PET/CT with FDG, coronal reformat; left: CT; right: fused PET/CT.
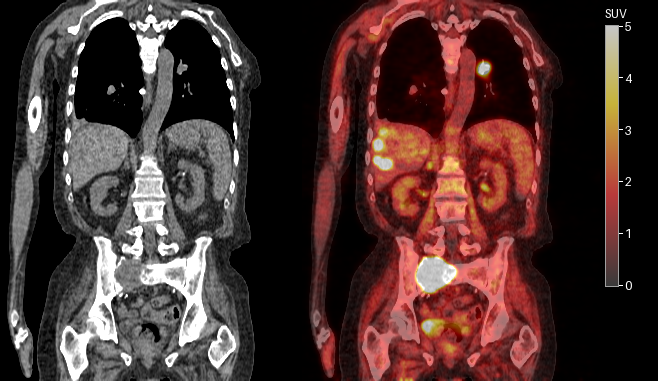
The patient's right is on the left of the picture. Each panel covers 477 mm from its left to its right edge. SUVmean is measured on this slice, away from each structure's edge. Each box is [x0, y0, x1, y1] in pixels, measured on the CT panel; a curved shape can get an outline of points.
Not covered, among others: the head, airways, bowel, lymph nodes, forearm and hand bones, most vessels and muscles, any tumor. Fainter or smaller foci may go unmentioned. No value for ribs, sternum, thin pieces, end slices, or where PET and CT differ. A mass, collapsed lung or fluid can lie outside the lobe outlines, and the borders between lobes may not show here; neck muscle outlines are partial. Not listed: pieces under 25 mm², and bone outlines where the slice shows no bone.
The plane lies in the back part of the trunk.
Structures:
- Left adrenal gland: [168, 145, 170, 151]
- Right adrenal gland: [122, 154, 128, 168]
- Left kidney: [176, 160, 204, 211]; SUVmean about 2.2, similar to the liver
- Right kidney: [89, 175, 118, 215]; SUVmean about 2.4, similar to the liver
- Liver: [70, 124, 128, 189]; SUVmean about 2.1 away from the foci
- Left lower lobe: [161, 23, 232, 138]; SUVmean about 0.3, well below the liver
- Right lower lobe: [75, 54, 142, 136]; SUVmean about 0.5, well below the liver
- Right middle lobe: [74, 88, 93, 110]
- Left upper lobe: [182, 21, 189, 22]
- Right upper lobe: [75, 19, 137, 95]; SUVmean about 0.3, well below the liver
- Spleen: [185, 118, 231, 198]; SUVmean about 2.2, similar to the liver
- Stomach: [166, 122, 199, 147]; SUVmean about 2.1, similar to the liver
- Aorta: [143, 49, 173, 149]; SUVmean about 1.5, below the liver
- Left deep back muscles: [153, 2, 170, 20]; SUVmean about 1.3
- Right deep back muscles: [129, 2, 147, 20]; SUVmean about 1.3
- Left gluteus medius: [204, 248, 229, 322]; SUVmean about 1.6
- Right gluteus medius: outline 93,248 95,248 93,279 79,307 73,313 68,326 63,327 62,315 66,300 80,281 83,267; SUVmean about 1.5
- Left gluteus minimus: [204, 297, 214, 320]
- Right gluteus minimus: outline 94,285 95,297 89,311 83,320 77,322 74,326 69,326 71,321 82,311; SUVmean about 1.2
- Left psoas: outline 165,186 168,191 173,217 182,231 181,237 174,235 169,224 166,213 167,193 165,192; SUVmean about 2.3
- Right psoas: [117, 188, 131, 234]; SUVmean about 2.4
- Left ilium and acetabulum: [178, 236, 210, 346]; SUVmean about 1.6
- Left inferior pubic (ischiopubic) ramus and ischium: [165, 353, 177, 367]
- Right ilium and acetabulum: [89, 236, 116, 342]; SUVmean about 1.5
- Right inferior pubic (ischiopubic) ramus and ischium: [120, 353, 130, 365]
- Sacrum: [115, 257, 185, 292] and [121, 257, 125, 260]; SUVmean about 1.8 away from the focus
- Left femur: [208, 325, 235, 367] and [197, 323, 204, 331]; SUVmean about 1.2
- Right femur: [60, 317, 103, 380]; SUVmean about 1.3
- Right humerus: [28, 96, 40, 132]; SUVmean about 1.1
- Left scapula: outline 199,8 210,11 210,18 223,28 224,33 230,39 229,44 232,52 237,54 240,60 239,65 234,65 232,61 227,38 211,22 206,12 199,12; SUVmean about 1.3
- Right scapula: outline 94,0 112,1 99,5 88,14 84,14 84,18 81,19 76,33 69,33 69,26 77,25 80,15 94,7
- Vertebrae (parts of 11 levels): [148, 6, 151, 10] and [146, 15, 154, 22] and [153, 19, 168, 31] and [135, 21, 149, 31] and [140, 39, 157, 55] and [141, 56, 156, 68] and [143, 69, 154, 74] and [136, 156, 160, 174] and [131, 178, 165, 196] and [134, 201, 164, 220] and [127, 225, 142, 235] and [157, 225, 168, 234] and [122, 238, 142, 254] and [157, 240, 177, 254]; SUVmean about 2.2
- Right ribs: outline 110,11 119,11 121,14 120,16 113,16 112,18 107,18 102,22 96,23 90,29 92,24 95,23 101,15 109,13 and [130, 23, 135, 29] and [137, 34, 140, 44] and [78, 43, 84, 53] and [72, 66, 77, 76] and [68, 84, 74, 95] and [66, 101, 71, 113] and [66, 128, 69, 142] and [63, 150, 67, 162] and [66, 173, 69, 183] and [68, 191, 72, 200]
- Left ribs: [182, 11, 203, 22] and [168, 21, 176, 29] and [158, 34, 163, 44] and [212, 36, 220, 46] and [221, 58, 226, 68] and [226, 79, 232, 89] and [230, 96, 234, 110] and [233, 122, 235, 138] and [235, 148, 237, 162] and [230, 180, 234, 190] and [224, 199, 228, 207]
An area of increased uptake lies at the edge of the sacrum, covering [114, 257, 153, 292]; peak over SUV 5, where the scale ends. Focal uptake in the liver, at [71, 156, 89, 168]: peak over SUV 5, where the scale ends. Focal uptake in the left lung field, in or next to the left lower lobe, at [175, 62, 188, 76]: peak over SUV 5, where the scale ends. There is a focus of increased uptake in the liver (peak over SUV 5, where the scale ends), at [71, 139, 80, 149]. There is a focus of increased uptake in the liver (peak SUV 4.6 in this picture), at [78, 130, 83, 134].
There is increased uptake at [120, 321, 131, 331] (peak over SUV 5, where the scale ends).